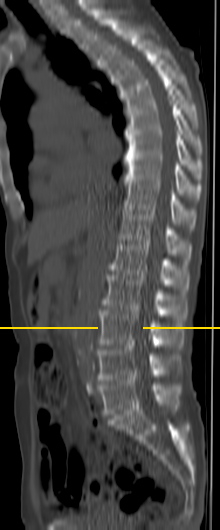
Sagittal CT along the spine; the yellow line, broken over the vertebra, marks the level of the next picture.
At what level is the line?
The line runs through the body of L3.
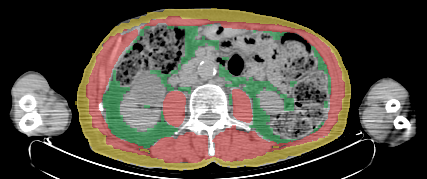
Axial CT, soft-tissue window, with three tissues tinted.
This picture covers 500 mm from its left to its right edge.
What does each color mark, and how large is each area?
Red: skeletal muscle, 123 cm²
Yellow: subcutaneous fat, 78 cm²
Green: visceral fat, 64 cm²